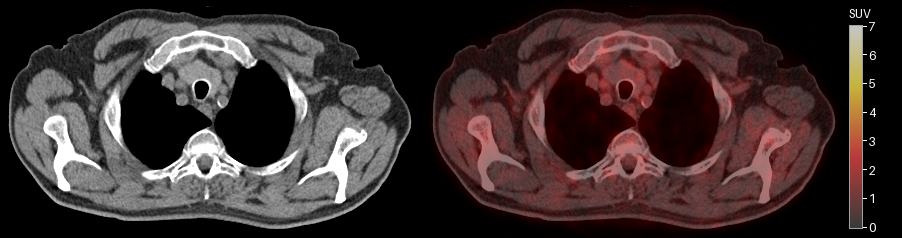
[18F]FDG PET/CT, axial slice; left: CT; right: fused PET/CT.
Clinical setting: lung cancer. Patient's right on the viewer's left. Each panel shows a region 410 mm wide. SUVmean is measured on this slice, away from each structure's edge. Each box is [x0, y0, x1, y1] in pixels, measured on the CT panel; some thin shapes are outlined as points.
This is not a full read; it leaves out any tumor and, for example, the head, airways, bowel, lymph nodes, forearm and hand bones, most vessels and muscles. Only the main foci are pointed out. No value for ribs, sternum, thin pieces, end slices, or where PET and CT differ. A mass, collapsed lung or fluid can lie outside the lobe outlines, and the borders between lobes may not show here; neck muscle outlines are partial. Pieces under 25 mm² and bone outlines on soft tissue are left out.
The slice passes through the thoracic inlet.
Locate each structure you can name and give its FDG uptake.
Outlined structures:
- Left upper lobe: [216, 65, 292, 165]; SUVmean 0.4
- Right upper lobe: [122, 72, 209, 167]; SUVmean 0.5
- Left thyroid lobe: [201, 63, 221, 95]; SUVmean 1.5
- Right thyroid lobe: [181, 63, 200, 84]
- Left deep back muscles: [210, 175, 241, 199]; SUVmean 0.8
- Right deep back muscles: [172, 175, 201, 199]; SUVmean 0.8
- Left scapula: outline 346,127 363,128 366,137 345,154 347,184 344,199 336,202 339,182 334,174 325,172 304,179 326,163 339,133; SUVmean 1.2
- Right scapula: outline 54,115 65,119 67,134 75,150 100,168 80,161 68,162 62,169 68,190 59,187 53,169 58,145 44,131 45,122; SUVmean 1.3
- Sternum: [173, 30, 230, 55]
- Vertebrae (parts of two levels): [187, 129, 220, 154] and [208, 157, 238, 177] and [172, 158, 200, 182] and [205, 186, 207, 198]; SUVmean 1.5
- Right ribs: [144, 49, 164, 73] and [105, 94, 121, 145] and outline 186,150 188,153 186,161 169,175 161,177 145,176 144,172 163,169 174,164 184,156
- Left ribs: [245, 48, 257, 67] and [288, 78, 306, 121] and [220, 149, 240, 169] and [255, 152, 295, 174]